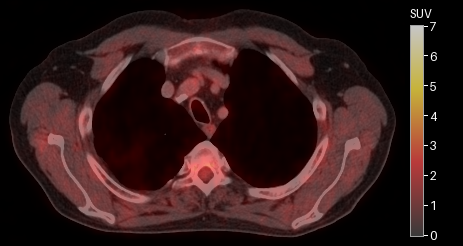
FDG PET/CT, axial slice; fused image.
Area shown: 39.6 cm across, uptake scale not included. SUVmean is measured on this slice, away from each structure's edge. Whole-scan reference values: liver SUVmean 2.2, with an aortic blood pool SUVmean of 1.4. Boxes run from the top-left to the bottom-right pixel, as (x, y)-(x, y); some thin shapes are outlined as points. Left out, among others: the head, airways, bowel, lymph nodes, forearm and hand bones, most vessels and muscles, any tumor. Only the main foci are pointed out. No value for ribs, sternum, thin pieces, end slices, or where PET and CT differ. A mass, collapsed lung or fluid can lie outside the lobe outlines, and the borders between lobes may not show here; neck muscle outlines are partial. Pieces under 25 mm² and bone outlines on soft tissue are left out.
The slice passes through the chest.
Structures:
Left upper lobe: (211, 51)-(315, 186); SUVmean about 0.3, well below the liver
Right upper lobe: (93, 62)-(204, 187); SUVmean about 0.4, well below the liver
Left deep back muscles: (211, 187)-(243, 209); SUVmean about 0.8
Right deep back muscles: (170, 187)-(203, 210); SUVmean about 0.9
Left scapula: outline (353, 138) (358, 139) (360, 146) (347, 154) (341, 174) (321, 198) (318, 204) (321, 215) (294, 227) (293, 221) (311, 210) (338, 175) (345, 144); SUVmean about 1.0
Right scapula: outline (49, 134) (62, 137) (63, 157) (69, 171) (93, 205) (114, 217) (112, 222) (80, 209) (86, 202) (84, 194) (65, 169) (60, 148) (48, 142)
Sternum: (165, 36)-(231, 62)
Vertebrae (parts of two levels): (190, 142)-(216, 155) and outline (211, 150) (218, 156) (221, 173) (232, 181) (216, 184) (207, 193) (196, 184) (176, 189) (174, 182) (191, 172) (193, 157) (207, 156) (213, 152); SUVmean about 2.0
Right ribs: (102, 57)-(130, 92) and (79, 108)-(92, 138) and outline (88, 156) (92, 157) (117, 185) (131, 193) (147, 197) (146, 200) (127, 200) (114, 193) (100, 180) and (180, 161)-(188, 173)
Left ribs: (272, 53)-(296, 84) and (313, 101)-(324, 120) and outline (324, 139) (326, 147) (320, 161) (292, 192) (279, 198) (249, 193) (249, 189) (283, 187) (292, 181) (307, 166) and (222, 158)-(228, 170)